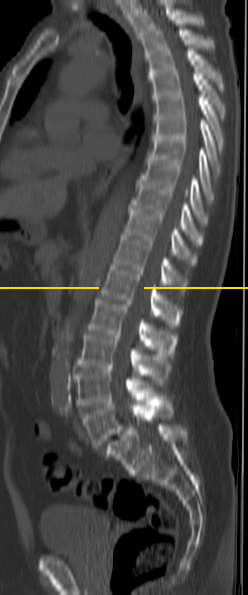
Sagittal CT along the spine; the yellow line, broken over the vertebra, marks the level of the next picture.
The line runs through the body of L1.
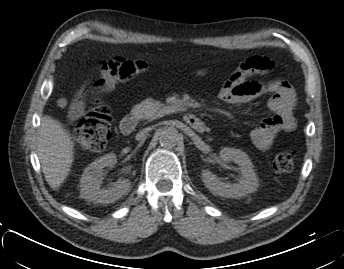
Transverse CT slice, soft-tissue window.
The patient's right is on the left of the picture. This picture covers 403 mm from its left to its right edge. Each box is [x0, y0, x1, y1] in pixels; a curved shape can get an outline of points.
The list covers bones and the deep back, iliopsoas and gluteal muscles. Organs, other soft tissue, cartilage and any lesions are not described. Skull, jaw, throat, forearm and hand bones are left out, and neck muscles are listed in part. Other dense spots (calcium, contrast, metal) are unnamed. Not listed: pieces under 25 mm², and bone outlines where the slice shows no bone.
Structures:
- Part of T12: [164, 211, 171, 221]
- L1 vertebra: [146, 150, 182, 208]
- Left 9th rib: [307, 122, 314, 135]
- Left 10th rib: [302, 160, 311, 176]
- Left 11th rib: [252, 207, 276, 219]
- Left 12th rib: [205, 207, 220, 215]
- Right 8th rib: [41, 81, 51, 98]
- Right 9th rib: [33, 114, 39, 126]
- Right 10th rib: [31, 154, 39, 170]
- Right 11th rib: [62, 207, 85, 219]
- Right 12th rib: [113, 208, 128, 217]
- Left deep back muscles: [174, 203, 237, 242]
- Right deep back muscles: [98, 206, 160, 240]